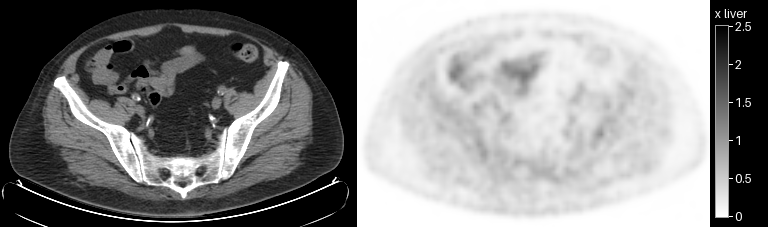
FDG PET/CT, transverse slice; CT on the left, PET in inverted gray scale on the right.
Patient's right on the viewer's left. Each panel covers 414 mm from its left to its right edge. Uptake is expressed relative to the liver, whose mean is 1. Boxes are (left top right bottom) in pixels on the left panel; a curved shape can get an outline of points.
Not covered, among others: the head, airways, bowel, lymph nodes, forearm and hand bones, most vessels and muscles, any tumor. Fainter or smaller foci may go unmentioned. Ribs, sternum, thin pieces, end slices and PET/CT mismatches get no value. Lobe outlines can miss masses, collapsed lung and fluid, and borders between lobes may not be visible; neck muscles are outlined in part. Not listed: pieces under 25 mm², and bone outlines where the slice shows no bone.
Pelvic level.
[{"structure": "left iliac artery", "location": "(217 86 224 94)"}, {"structure": "right iliac artery", "location": "(131 94 139 100)"}, {"structure": "left iliac vein", "location": "(211 97 220 109)"}, {"structure": "right iliac vein", "location": "(136 106 144 115)"}, {"structure": "left deep back muscles", "location": "(192 187 210 197)"}, {"structure": "right deep back muscles", "location": "(155 187 178 197)"}, {"structure": "left gluteus maximus", "location": "(221 144 299 193)", "uptake": "mean uptake 0.4 times the liver's"}, {"structure": "right gluteus maximus", "location": "outline 65,150 102,162 141,185 149,192 149,196 135,196 84,178 64,162 61,153", "uptake": "mean uptake 0.4 times the liver's"}, {"structure": "left gluteus medius", "location": "outline 299,82 304,84 309,97 306,130 295,138 252,152 252,147 262,134 290,112 293,90", "uptake": "mean uptake 0.3 times the liver's"}, {"structure": "right gluteus medius", "location": "outline 48,107 54,108 67,126 110,150 114,160 50,141 46,136 44,119", "uptake": "mean uptake 0.4 times the liver's"}, {"structure": "left gluteus minimus", "location": "outline 287,72 292,73 296,80 288,108 279,120 259,130 259,123 279,102 282,82", "uptake": "mean uptake 0.4 times the liver's"}, {"structure": "right gluteus minimus", "location": "outline 56,94 63,98 76,118 99,132 104,140 68,124 63,118"}, {"structure": "left iliopsoas", "location": "(222 66 276 117)", "uptake": "mean uptake 0.5 times the liver's"}, {"structure": "right iliopsoas", "location": "(80 95 133 124)", "uptake": "mean uptake 0.6 times the liver's"}, {"structure": "left ilium", "location": "outline 280,62 286,62 288,66 280,86 278,101 271,112 253,128 234,170 224,178 222,170 228,129 233,122 261,103 275,79", "uptake": "mean uptake 0.6 times the liver's"}, {"structure": "right ilium", "location": "outline 61,77 64,77 93,115 128,132 139,165 139,178 134,179 127,172 102,131 73,114 66,97 54,86 55,80", "uptake": "mean uptake 0.7 times the liver's"}, {"structure": "sacrum", "location": "outline 223,133 225,141 221,177 217,182 198,185 182,197 178,191 168,186 149,184 144,180 132,136 140,140 151,156 160,159 191,159 197,162 193,174 197,179 202,179 208,169 202,160 218,148", "uptake": "mean uptake 0.7 times the liver's"}]